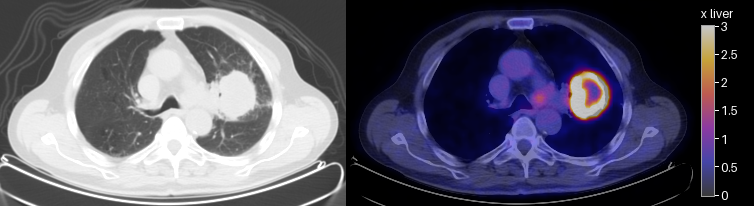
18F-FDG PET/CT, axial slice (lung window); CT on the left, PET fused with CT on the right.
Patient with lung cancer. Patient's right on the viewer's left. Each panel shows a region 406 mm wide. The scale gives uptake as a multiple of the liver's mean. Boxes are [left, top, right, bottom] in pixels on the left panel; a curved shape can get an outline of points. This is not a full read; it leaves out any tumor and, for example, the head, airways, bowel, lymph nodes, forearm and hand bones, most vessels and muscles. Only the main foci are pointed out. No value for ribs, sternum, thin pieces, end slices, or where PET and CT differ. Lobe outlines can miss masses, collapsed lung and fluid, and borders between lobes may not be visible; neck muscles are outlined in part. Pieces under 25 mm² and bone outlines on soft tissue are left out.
Thoracic level.
Structures:
- Left lower lobe: [196, 117, 268, 156]; mean uptake 0.3 times the liver's
- Right lower lobe: [82, 117, 162, 157]; mean uptake 0.2 times the liver's
- Left upper lobe: outline 199,26 212,26 221,30 253,57 271,92 272,112 269,121 237,120 248,117 260,103 259,84 249,72 229,70 220,77 218,84 206,82 204,70 176,33 177,30; mean uptake 0.3 times the liver's
- Right upper lobe: [74, 29, 163, 132]; mean uptake 0.2 times the liver's
- Aorta: [150, 49, 181, 78] and [186, 108, 210, 134]; mean uptake 0.7 times the liver's
- Pulmonary artery: [190, 88, 214, 108]
- Left deep back muscles: [180, 161, 205, 177]; mean uptake 0.3 times the liver's
- Right deep back muscles: [145, 161, 171, 177]; mean uptake 0.3 times the liver's
- Left scapula: outline 296,127 302,127 307,131 302,136 296,136 284,152 271,159 256,163 246,175 236,173 254,164 255,161 271,158 283,151 289,145
- Right scapula: outline 49,133 53,135 60,152 65,156 110,171 114,175 112,174 106,178 97,168 80,164 63,156 53,143 47,144 42,140 43,136
- Sternum: [157, 18, 184, 29]
- Vertebrae (parts of two levels): [162, 117, 185, 138] and outline 164,139 168,139 166,141 166,148 173,156 182,147 179,139 184,139 186,146 198,154 203,159 203,163 200,165 187,157 173,157 169,155 165,155 151,163 145,163 145,159 161,147 and [165, 156, 180, 176]
- Right ribs: [73, 58, 90, 86] and [68, 112, 77, 136] and outline 158,134 161,137 160,145 149,152 144,158 133,162 132,157 148,147 and [86, 150, 107, 165]
- Left ribs: [249, 48, 270, 77] and [272, 103, 280, 124] and [260, 134, 273, 152] and outline 188,136 208,153 229,158 244,156 249,159 241,164 232,165 205,158 200,152 189,147
An area of increased uptake lies in the left lung field, in or next to the left upper lobe, covering [217, 69, 261, 120]; peak over 3 x liver, where the scale ends. A focus of increased uptake lies in the chest, left of the midline, next to the pulmonary artery, at [185, 96, 191, 101]; peak uptake 1.6 times the liver's mean.